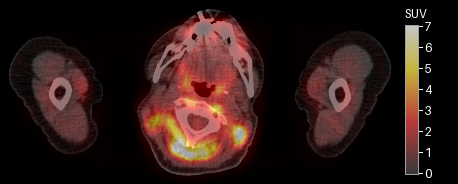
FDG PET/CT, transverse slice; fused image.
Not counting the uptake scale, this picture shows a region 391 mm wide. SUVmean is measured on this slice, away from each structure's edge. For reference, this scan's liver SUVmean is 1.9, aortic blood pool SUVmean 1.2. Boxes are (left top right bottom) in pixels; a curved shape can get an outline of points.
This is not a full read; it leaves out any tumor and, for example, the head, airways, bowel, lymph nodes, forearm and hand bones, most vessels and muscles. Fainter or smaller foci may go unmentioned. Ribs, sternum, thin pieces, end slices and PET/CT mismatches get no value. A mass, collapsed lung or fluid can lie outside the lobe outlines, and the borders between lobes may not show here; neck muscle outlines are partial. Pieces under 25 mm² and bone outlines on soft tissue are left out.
Level of the upper cervical spine.
[{"structure": "left humerus", "location": "(329 77 350 111)", "uptake": "SUVmean about 0.8"}, {"structure": "right humerus", "location": "(49 76 70 109)", "uptake": "SUVmean about 0.7"}, {"structure": "cervical vertebra", "location": "(175 97 225 147)"}]
A focus of increased uptake lies at the level of the upper neck, left of the midline, next to the spine, at (208 101 247 147); peak over SUV 7, where the scale ends. An area of increased uptake lies at the level of the upper neck, right of the midline, next to the spine, covering (146 111 220 161); peak over SUV 7, where the scale ends. There is a focus of increased uptake at the level of the upper neck, left of the midline, in front of the spine (peak SUV 4.0 in this picture), at (212 82 226 96). A focus of increased uptake lies at the level of the upper neck, near the midline, next to the spine, at (180 66 198 99); peak SUV 3.9 in this picture.